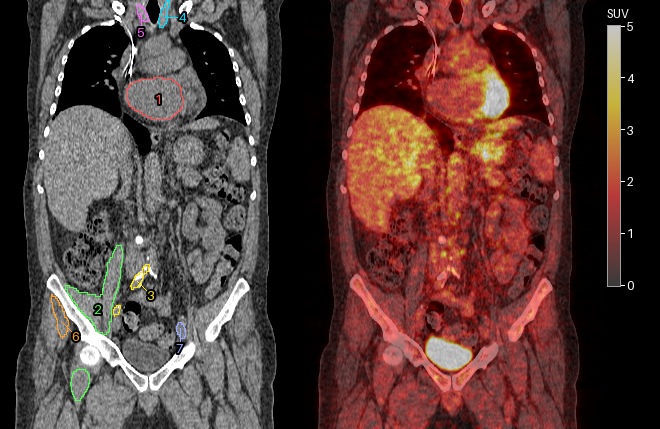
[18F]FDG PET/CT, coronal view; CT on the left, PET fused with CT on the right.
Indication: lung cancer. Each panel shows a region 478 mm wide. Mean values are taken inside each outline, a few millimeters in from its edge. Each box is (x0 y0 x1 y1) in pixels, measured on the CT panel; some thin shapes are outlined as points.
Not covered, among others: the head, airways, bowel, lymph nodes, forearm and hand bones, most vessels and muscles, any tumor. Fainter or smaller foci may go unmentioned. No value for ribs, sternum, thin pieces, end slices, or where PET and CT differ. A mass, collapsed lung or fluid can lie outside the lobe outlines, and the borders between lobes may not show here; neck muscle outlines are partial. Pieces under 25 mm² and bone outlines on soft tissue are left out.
The plane lies in the middle of the trunk.
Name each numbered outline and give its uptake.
1: left atrium, SUVmean 1.9
2: right iliopsoas, SUVmean 1.1
3: right iliac artery, SUVmean 1.8
4: left thyroid lobe, SUVmean 1.4
5: right thyroid lobe, SUVmean 1.4
6: right gluteus minimus, SUVmean 1.1
7: left external iliac vein, SUVmean 1.5
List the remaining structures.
Left adrenal gland: (170 174 180 190)
Urinary bladder: (123 339 168 370); peak above SUV 5, the top of the scale
Liver: (44 105 130 231) and (190 120 217 128); SUVmean 2.5
Left lower lobe: (234 114 245 125) and (197 114 203 117)
Right lower lobe: (55 94 120 117) and (124 114 150 153); SUVmean 0.8
Right middle lobe: (60 71 117 96); SUVmean 0.8
Left upper lobe: (180 28 242 117); SUVmean 0.7
Right upper lobe: (63 24 127 78); SUVmean 0.6
Pancreas: (178 167 200 186); SUVmean 2.3
Spleen: (226 137 249 181); SUVmean 1.7
Stomach: (171 135 202 166); SUVmean 3.2
Myocardium: (182 92 197 113); above SUV 5, the top of the scale
Aorta: (143 152 160 213) and (146 39 169 53) and (147 251 155 263); SUVmean 2.2
Left common iliac artery: (149 262 158 278)
Left external iliac artery: (178 315 186 325)
Right external iliac vein: (112 317 119 331)
Right common iliac vein: (126 268 137 276)
Inferior vena cava: (118 155 131 196) and (126 244 141 258); SUVmean 2.6
Portal and splenic vein: (176 170 180 175)
Pulmonary artery: (139 51 183 72); SUVmean 1.9
Left gluteus medius: (245 307 250 332)
Right gluteus medius: (42 307 53 332); SUVmean 1.1
Left gluteus minimus: (226 302 246 336); SUVmean 1.4
Left iliopsoas: (186 288 231 338) and (199 341 223 391); SUVmean 1.1
Left ilium: outline 239,277 243,277 249,287 238,298 231,311 231,316 221,324 217,336 210,342 206,340 206,330 210,322 218,316 218,313 229,301; SUVmean 1.9
Left hip bone: outline 191,341 194,343 194,351 188,361 181,368 178,366 173,368 158,389 152,391 149,385 150,375 169,362 179,347 186,347; SUVmean 1.6
Right ilium, acetabulum and pubic bone: outline 51,274 56,275 59,284 64,288 69,299 81,314 87,318 94,331 105,335 118,348 123,359 140,375 146,377 144,391 137,389 119,364 112,366 102,357 99,351 98,353 94,346 81,340 81,333 77,324 67,316 65,307 58,296 46,286 46,281; SUVmean 1.6
Left clavicle: (179 0 191 16); SUVmean 1.2
Right clavicle: (112 0 123 14); SUVmean 1.3
Right femur: (80 345 99 364); SUVmean 1.1
Vertebra: (136 236 141 243)
Right ribs: (101 21 112 25) and (81 26 89 33) and (68 39 73 48) and (62 56 66 63) and (58 73 62 80) and (55 86 59 96) and (51 103 55 113) and (44 127 47 136) and (39 150 43 158) and (37 184 42 192)
Left ribs: (190 22 202 29) and (215 34 221 40) and (229 49 233 55) and (232 62 237 70) and (236 77 239 85) and (239 96 244 104) and (245 112 249 123) and (248 135 252 143) and (251 155 255 164) and (250 191 254 199)